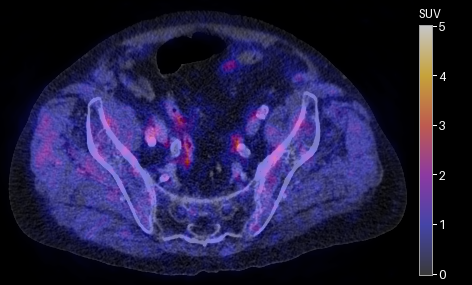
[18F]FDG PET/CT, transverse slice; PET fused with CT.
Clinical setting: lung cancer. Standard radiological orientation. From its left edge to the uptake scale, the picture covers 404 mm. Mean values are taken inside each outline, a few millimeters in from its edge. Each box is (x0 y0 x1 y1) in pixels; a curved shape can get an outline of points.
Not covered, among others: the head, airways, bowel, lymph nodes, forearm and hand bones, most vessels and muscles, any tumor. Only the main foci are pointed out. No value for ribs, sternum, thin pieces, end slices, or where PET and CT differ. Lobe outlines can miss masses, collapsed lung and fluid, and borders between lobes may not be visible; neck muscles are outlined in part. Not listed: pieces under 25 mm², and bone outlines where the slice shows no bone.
Pelvic level.
Structures:
Left iliac artery: (258 104 267 118)
Right iliac artery: (145 127 155 144)
Left iliac vein: (247 114 260 135)
Right iliac vein: (156 121 166 141)
Left deep back muscles: (218 241 240 254)
Right deep back muscles: (165 241 195 254); SUVmean 0.7
Left gluteus maximus: outline 344,199 354,202 354,207 348,212 327,218 278,243 261,244 268,233 281,225 313,208; SUVmean 0.6
Right gluteus maximus: (50 202 149 255); SUVmean 0.9
Left gluteus medius: (282 116 377 214); SUVmean 0.9
Right gluteus medius: (33 111 118 207); SUVmean 1.1
Left gluteus minimus: outline 329,107 338,108 344,116 337,149 331,157 299,175 296,173 298,168 318,152 324,141 327,129 325,110; SUVmean 0.9
Right gluteus minimus: outline 67,104 77,111 84,146 109,173 109,183 90,175 71,155 62,120 62,108; SUVmean 1.0
Left iliopsoas: outline 307,84 323,84 324,95 305,92 294,123 280,141 272,143 265,137 265,121 293,88; SUVmean 0.9
Right iliopsoas: outline 85,87 98,88 131,108 140,128 134,146 122,143 108,123 97,97 85,98 82,95 81,90; SUVmean 1.1
Left ilium: outline 305,93 314,94 317,99 318,129 320,130 317,147 311,157 307,158 292,173 284,188 283,197 278,201 271,218 263,229 258,234 250,235 253,234 250,227 255,221 253,215 256,209 256,193 261,178 262,161 275,150 295,126; SUVmean 1.2
Right ilium: outline 95,98 103,107 104,118 112,132 131,151 146,174 154,202 151,232 145,232 139,226 115,178 88,149 88,102; SUVmean 1.1
Sacrum: (147 167 260 246); SUVmean 0.6